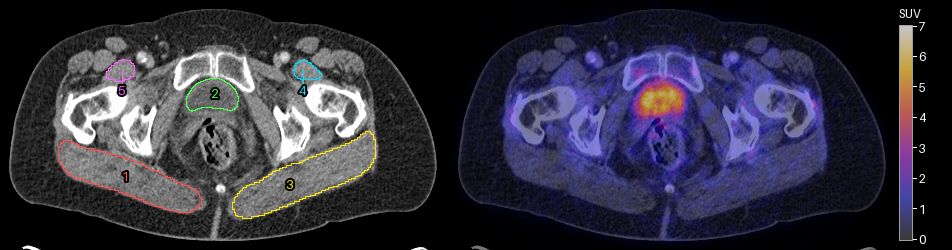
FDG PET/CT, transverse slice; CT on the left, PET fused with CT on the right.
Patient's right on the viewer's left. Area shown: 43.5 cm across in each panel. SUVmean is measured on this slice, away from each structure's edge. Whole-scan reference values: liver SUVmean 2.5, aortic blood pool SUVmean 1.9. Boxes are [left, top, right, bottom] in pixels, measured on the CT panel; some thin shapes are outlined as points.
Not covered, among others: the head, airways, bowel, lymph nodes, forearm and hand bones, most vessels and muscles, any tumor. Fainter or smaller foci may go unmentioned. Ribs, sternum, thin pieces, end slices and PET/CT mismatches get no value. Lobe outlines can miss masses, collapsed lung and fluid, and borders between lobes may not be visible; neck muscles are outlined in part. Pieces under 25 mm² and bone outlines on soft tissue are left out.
The slice passes through the pelvis.
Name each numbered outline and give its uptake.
1: right gluteus maximus, SUVmean 0.6
2: urinary bladder, peak SUV 6.6 in this picture
3: left gluteus maximus, SUVmean 0.7
4: left iliopsoas, SUVmean 1.1
5: right iliopsoas, SUVmean 1.0
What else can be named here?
Left femoral artery: [280, 53, 288, 61]
Right femoral artery: [137, 51, 145, 61]
Left femoral vein: [274, 57, 281, 64]
Right femoral vein: [145, 57, 153, 66]
Left ischium: [274, 107, 310, 159]; SUVmean 1.2
Left pubic bone: [215, 53, 253, 92]; SUVmean 1.5
Right ischium: [120, 107, 154, 155]; SUVmean 1.2
Right pubic bone: [174, 53, 213, 90]; SUVmean 1.7
Coccyx or lowest sacrum: [215, 184, 224, 192]
Left femur: [304, 83, 365, 135]; SUVmean 0.7
Right femur: [62, 86, 136, 143]; SUVmean 0.7